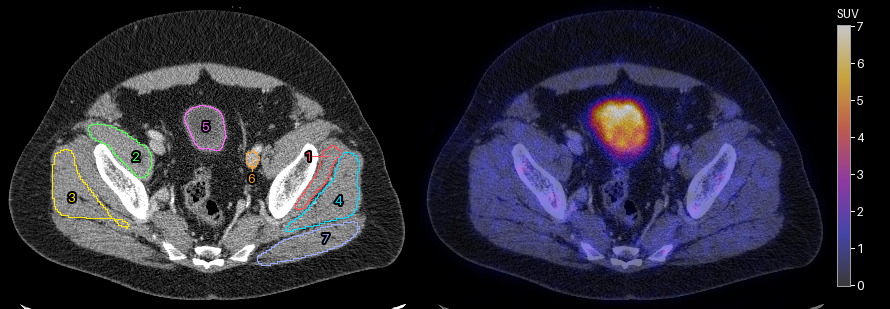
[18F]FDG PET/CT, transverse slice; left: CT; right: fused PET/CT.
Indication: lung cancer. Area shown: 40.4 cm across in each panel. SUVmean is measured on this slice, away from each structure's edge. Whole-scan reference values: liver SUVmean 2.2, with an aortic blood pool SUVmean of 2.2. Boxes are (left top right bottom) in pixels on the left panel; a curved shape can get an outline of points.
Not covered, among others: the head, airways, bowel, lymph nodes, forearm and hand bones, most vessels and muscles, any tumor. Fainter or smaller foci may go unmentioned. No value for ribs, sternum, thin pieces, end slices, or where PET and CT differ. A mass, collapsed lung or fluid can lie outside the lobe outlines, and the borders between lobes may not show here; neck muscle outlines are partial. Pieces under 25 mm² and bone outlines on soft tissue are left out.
Pelvis.
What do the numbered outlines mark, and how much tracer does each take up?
1: left gluteus minimus, SUVmean 1.1
2: right iliopsoas, SUVmean 0.9
3: right gluteus medius, SUVmean 1.0
4: left gluteus medius, SUVmean 0.8
5: urinary bladder, peak above SUV 7, the top of the scale
6: left iliac vein
7: left gluteus maximus, SUVmean 0.8
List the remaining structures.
Left iliac artery: (254 144 262 152)
Right iliac artery: (148 130 160 138)
Right iliac vein: (151 139 164 154)
Right gluteus maximus: (55 215 162 266); SUVmean 0.6
Right gluteus minimus: outline 80,142 90,149 94,168 113,190 122,209 106,203 84,177 75,149; SUVmean 1.0
Left iliopsoas: (261 121 325 174); SUVmean 0.7
Left ilium: (269 142 317 217); SUVmean 1.2
Right ilium: (94 144 148 218); SUVmean 1.4
Sacrum: (192 247 224 268) and (229 246 253 261) and (165 244 187 260); SUVmean 0.9